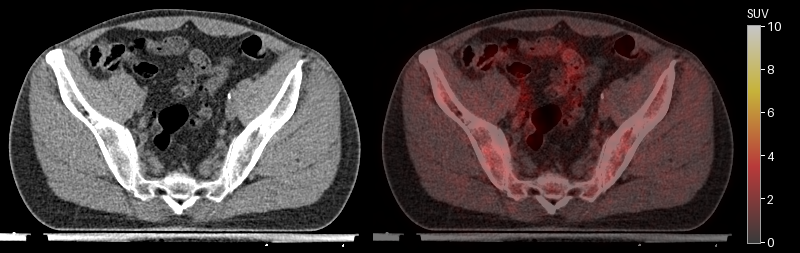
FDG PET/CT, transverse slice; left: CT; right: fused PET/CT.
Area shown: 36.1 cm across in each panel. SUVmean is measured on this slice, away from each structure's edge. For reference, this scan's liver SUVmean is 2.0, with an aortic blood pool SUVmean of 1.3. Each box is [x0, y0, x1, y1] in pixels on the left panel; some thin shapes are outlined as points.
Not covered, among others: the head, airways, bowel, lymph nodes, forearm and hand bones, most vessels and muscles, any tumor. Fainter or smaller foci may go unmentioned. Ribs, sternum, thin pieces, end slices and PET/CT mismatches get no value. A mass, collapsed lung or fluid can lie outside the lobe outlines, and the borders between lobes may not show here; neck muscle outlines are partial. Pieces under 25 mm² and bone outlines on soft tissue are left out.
The slice passes through the pelvis.
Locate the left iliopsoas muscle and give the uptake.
At [233, 52, 296, 119]; mean SUV 0.9.
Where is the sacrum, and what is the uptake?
Outline 126,134 136,151 137,172 148,182 172,176 188,177 198,183 216,182 225,167 230,190 220,201 215,201 206,196 207,187 200,187 196,190 199,198 180,213 175,213 161,198 165,193 162,187 154,188 156,196 138,198 132,190 135,165 and [226, 151, 230, 164]; mean SUV 1.4.
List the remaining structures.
Left gluteus medius: [262, 75, 336, 171]; mean SUV 0.9
Right paraspinal muscles: [151, 200, 169, 211]
Left gluteus minimus: outline 308,69 321,75 312,110 306,121 292,133 276,139 277,129 299,105 302,77; mean SUV 1.0
Right iliac bone: outline 55,48 61,50 65,67 87,103 122,128 134,165 130,184 122,186 117,181 94,133 62,100 57,77 46,61 46,54; mean SUV 1.7
Left iliac bone: outline 300,61 302,80 296,109 266,142 248,175 231,190 227,167 235,140 274,101 287,76; mean SUV 1.6
Right iliac artery: [139, 88, 144, 96]
Left iliac artery: [228, 89, 233, 99]
Left gluteus maximus: [223, 154, 335, 214]; mean SUV 0.7
Right gluteus medius: [30, 89, 104, 171]; mean SUV 0.7
Right iliac vein: [137, 97, 142, 110]
Right gluteus maximus: outline 40,145 66,168 126,189 139,203 138,213 96,207 66,196 48,178 40,161; mean SUV 0.8
Left paraspinal muscles: [194, 203, 209, 213]
Right iliopsoas muscle: [70, 62, 138, 121]; mean SUV 1.1
Left iliac vein: [225, 100, 236, 119]
Right gluteus minimus: outline 45,69 52,74 59,99 89,134 77,130 51,110 42,88; mean SUV 1.0